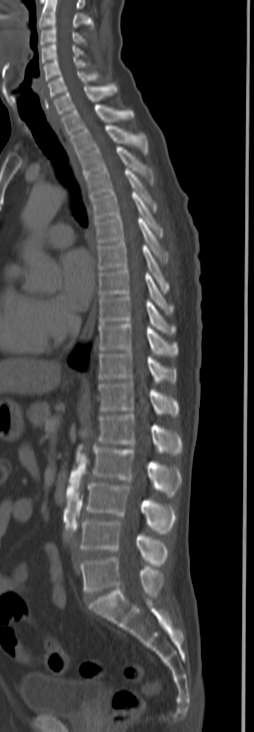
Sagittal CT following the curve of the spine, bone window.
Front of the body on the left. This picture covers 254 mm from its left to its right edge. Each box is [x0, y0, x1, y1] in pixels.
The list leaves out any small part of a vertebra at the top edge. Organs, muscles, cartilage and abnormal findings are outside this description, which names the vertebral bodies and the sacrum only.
C2 at [39, 0, 56, 26] (cut by the top edge). C3: [40, 30, 55, 41]. C4: [42, 45, 56, 59]. C5: [45, 63, 58, 77]. The C6 vertebra is at [50, 80, 65, 93]. C7 at [56, 97, 72, 112]. T1: [64, 112, 81, 131]. The T2 vertebra is at [72, 132, 93, 152]. T3 at [81, 152, 103, 173]. T4: [87, 172, 111, 194]. T5: [93, 195, 117, 218]. The T6 vertebra is at [96, 219, 122, 242]. T7: [98, 244, 127, 269]. T8 at [99, 271, 128, 293]. T9 at [101, 298, 130, 320]. T10 at [101, 324, 130, 347]. The T11 vertebra is at [99, 354, 131, 377]. The T12 vertebra is at [101, 384, 133, 410]. The L1 vertebra is at [100, 414, 134, 442]. L2 at [93, 444, 133, 482]. The L3 vertebra is at [88, 484, 127, 514]. L4 at [82, 521, 119, 548]. L5: [81, 558, 119, 590]. Sacrum and coccyx at [89, 585, 189, 719].